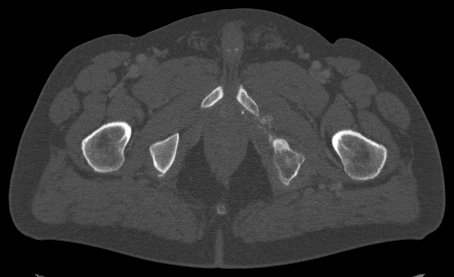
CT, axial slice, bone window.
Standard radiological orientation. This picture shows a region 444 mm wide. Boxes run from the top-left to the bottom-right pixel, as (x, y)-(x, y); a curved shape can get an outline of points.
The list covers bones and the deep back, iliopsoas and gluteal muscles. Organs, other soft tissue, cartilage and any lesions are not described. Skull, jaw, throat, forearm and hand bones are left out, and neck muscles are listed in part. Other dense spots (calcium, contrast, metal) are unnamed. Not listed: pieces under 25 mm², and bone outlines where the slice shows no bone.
Pelvis.
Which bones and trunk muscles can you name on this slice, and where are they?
The left ischium is at (270, 136)-(305, 186). Left pubic bone: outline (239, 83) (245, 87) (257, 104) (258, 115) (265, 120) (263, 125) (236, 100) (235, 90). The right ischium is at (149, 133)-(179, 175). Right pubic bone at (201, 84)-(225, 106). The coccyx or lowest sacrum is at (216, 206)-(225, 214). Left femur at (331, 128)-(387, 180). Right femur: (81, 120)-(131, 172). Left gluteus maximus at (237, 176)-(414, 240). Right gluteus maximus at (43, 171)-(197, 240). Left iliopsoas: (331, 99)-(351, 126). Right iliopsoas at (109, 90)-(133, 116).